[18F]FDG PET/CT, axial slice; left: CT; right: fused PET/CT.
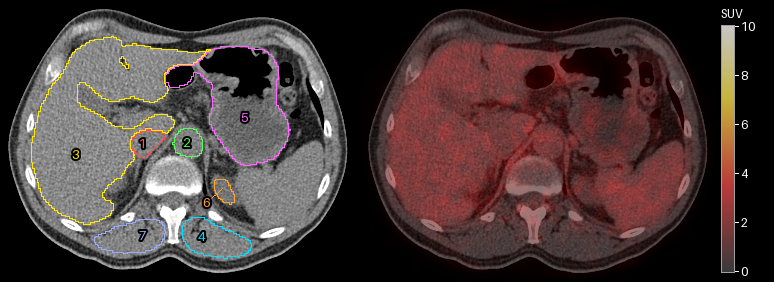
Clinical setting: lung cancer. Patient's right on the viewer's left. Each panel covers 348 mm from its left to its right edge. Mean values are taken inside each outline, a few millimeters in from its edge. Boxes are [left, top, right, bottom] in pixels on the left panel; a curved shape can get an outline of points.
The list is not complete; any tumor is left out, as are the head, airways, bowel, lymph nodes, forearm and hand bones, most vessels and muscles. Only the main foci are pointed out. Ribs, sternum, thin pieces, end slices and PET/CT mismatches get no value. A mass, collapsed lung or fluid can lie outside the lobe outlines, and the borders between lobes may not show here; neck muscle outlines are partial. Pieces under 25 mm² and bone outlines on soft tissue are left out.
Abdominal level.
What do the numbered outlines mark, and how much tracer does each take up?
1: IVC, mean SUV 1.6
2: aorta, mean SUV 1.9
3: liver, mean SUV 1.9
4: left paraspinal muscles, mean SUV 0.5
5: stomach with its contents, mean SUV 0.9
6: left kidney
7: right paraspinal muscles, mean SUV 0.5
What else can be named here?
Right adrenal: [132, 157, 144, 178]
Gallbladder: [78, 83, 110, 113]; mean SUV 1.3
Right kidney: [109, 180, 124, 188]
Lower lobe of the left lung: [312, 93, 321, 115]
Pancreas: [197, 94, 207, 101]
Spleen: [235, 140, 322, 227]; mean SUV 1.9
Portal or splenic vein: [120, 113, 147, 127]; mean SUV 1.4
Vertebrae (parts of two levels): [160, 157, 174, 162] and [148, 186, 199, 193] and [160, 206, 184, 242]; mean SUV 1.5
Right ribs: [46, 65, 57, 79] and [28, 114, 33, 130] and [26, 165, 34, 185] and [120, 213, 133, 221] and [61, 219, 80, 230]
Left ribs: [312, 82, 322, 93] and [325, 120, 330, 135] and [319, 174, 328, 196] and [209, 211, 222, 219] and [260, 228, 284, 236]